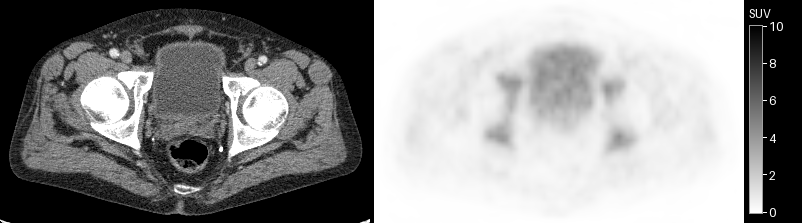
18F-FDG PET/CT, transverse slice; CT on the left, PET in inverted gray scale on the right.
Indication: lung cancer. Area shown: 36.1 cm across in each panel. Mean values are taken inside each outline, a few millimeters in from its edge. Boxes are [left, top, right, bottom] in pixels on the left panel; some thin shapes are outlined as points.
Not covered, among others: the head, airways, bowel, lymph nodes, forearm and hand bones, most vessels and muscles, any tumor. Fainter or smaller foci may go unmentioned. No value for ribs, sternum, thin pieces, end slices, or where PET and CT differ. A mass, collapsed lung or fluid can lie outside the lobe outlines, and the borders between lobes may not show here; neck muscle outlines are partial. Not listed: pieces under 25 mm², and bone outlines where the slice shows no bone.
Pelvis.
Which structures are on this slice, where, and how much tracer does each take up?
| Structure | Location | Uptake |
|---|---|---|
| bladder | [150, 41, 224, 122] | SUV up to 4.6 here |
| left external iliac or femoral artery | [257, 56, 267, 64] | - |
| right external iliac or femoral artery | [109, 48, 118, 57] | - |
| left external iliac or femoral vein | [245, 58, 256, 72] | - |
| right external iliac or femoral vein | [120, 51, 131, 63] | - |
| left gluteus maximus | outline 334,139 338,139 342,154 333,164 276,175 230,197 212,198 209,195 223,179 246,165 282,153 316,150 | mean SUV 0.6 |
| right gluteus maximus | outline 35,135 51,144 110,159 153,182 158,190 156,195 146,197 79,170 32,166 26,158 26,151 | mean SUV 0.6 |
| left gluteus medius | [296, 102, 335, 149] | mean SUV 0.7 |
| right gluteus medius | [37, 99, 65, 140] | mean SUV 0.8 |
| left gluteus minimus | [283, 98, 313, 138] | mean SUV 0.9 |
| right gluteus minimus | [58, 105, 88, 134] | - |
| left iliopsoas muscle | [255, 59, 296, 81] | mean SUV 0.8 |
| right iliopsoas muscle | [77, 53, 113, 70] | mean SUV 0.9 |
| left pelvic bone around the acetabulum | [222, 76, 276, 157] | mean SUV 2.8 |
| right pelvic bone around the acetabulum | [94, 71, 153, 149] | mean SUV 2.8 |
| coccyx or lowest sacrum | [174, 185, 198, 194] | - |
| left femur | [242, 85, 288, 130] | mean SUV 0.6 |
| right femur | [80, 77, 128, 123] | mean SUV 0.7 |
Increased uptake in or close to the bladder lies at [163, 68, 173, 88], [175, 54, 192, 67] and [190, 52, 205, 80]; brightest of these: SUV up to 4.6 here.